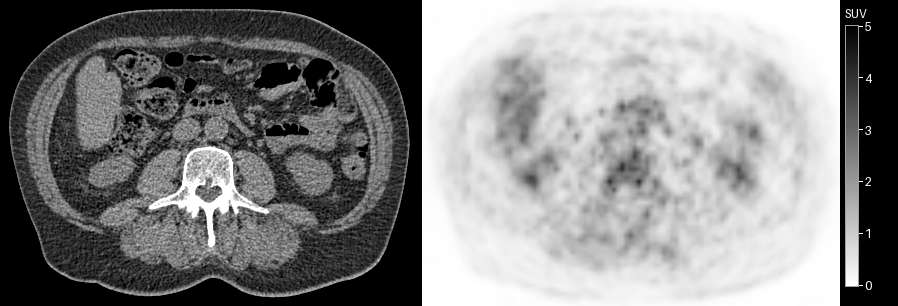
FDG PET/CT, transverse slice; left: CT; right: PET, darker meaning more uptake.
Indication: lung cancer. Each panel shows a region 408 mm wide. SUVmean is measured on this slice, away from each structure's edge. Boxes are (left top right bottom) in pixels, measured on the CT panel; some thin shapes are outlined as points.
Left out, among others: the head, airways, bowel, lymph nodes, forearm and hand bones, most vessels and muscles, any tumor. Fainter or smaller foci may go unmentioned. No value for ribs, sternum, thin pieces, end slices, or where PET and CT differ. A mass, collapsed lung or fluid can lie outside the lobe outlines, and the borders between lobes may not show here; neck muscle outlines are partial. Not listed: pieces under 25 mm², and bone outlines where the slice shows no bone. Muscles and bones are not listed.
Abdomen.
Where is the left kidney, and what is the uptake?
At (287 152 332 194); SUVmean about 2.3.
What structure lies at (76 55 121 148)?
Liver, SUVmean about 2.2.
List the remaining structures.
Aorta: (204 117 228 139); SUVmean about 2.3
Right kidney: (88 155 134 187); SUVmean about 2.3
Inferior vena cava: (173 118 200 140); SUVmean about 1.5